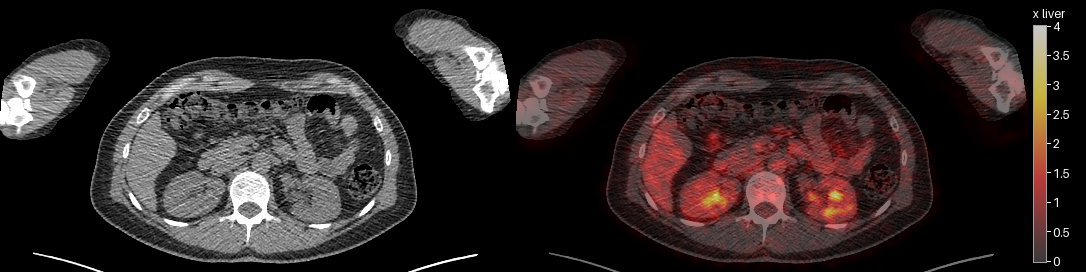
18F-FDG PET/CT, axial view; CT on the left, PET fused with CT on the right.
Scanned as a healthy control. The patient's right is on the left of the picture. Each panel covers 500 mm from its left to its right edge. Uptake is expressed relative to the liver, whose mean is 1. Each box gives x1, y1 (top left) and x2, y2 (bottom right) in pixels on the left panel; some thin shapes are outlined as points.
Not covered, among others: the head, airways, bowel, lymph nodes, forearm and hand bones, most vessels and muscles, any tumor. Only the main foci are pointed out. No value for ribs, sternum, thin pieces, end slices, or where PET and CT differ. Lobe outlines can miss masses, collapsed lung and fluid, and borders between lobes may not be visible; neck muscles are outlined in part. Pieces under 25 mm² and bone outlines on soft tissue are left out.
Abdominal level.
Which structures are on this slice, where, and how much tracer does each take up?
Left kidney, x1=288 y1=176 x2=340 y2=223, mean uptake 1.5 times the liver's. Right kidney, x1=164 y1=173 x2=225 y2=218, mean uptake 1.5 times the liver's. Liver x1=126 y1=111 x2=177 y2=212: mean uptake on this slice 1.0 times the whole liver's mean. The pancreas is at x1=213 y1=138 x2=246 y2=158, mean uptake 0.5 times the liver's. Aorta x1=252 y1=154 x2=271 y2=173: mean uptake 1.1 times the liver's. The inferior vena cava is at x1=215 y1=156 x2=240 y2=173, mean uptake 0.8 times the liver's. Left deep back muscles x1=252 y1=222 x2=313 y2=251: mean uptake 0.2 times the liver's. The right deep back muscles are at x1=184 y1=223 x2=243 y2=250, mean uptake 0.2 times the liver's. Left humerus x1=474 y1=59 x2=503 y2=111: mean uptake 0.3 times the liver's. Right humerus x1=6 y1=88 x2=31 y2=131: mean uptake 0.1 times the liver's. Vertebra, outline 241,172 253,172 265,179 268,185 265,210 277,219 268,221 263,218 254,222 248,239 248,226 243,222 228,218 221,221 221,217 231,216 235,211 231,185, mean uptake 0.9 times the liver's. The right ribs are at x1=137 y1=108 x2=148 y2=122 and x1=123 y1=143 x2=128 y2=156 and x1=129 y1=192 x2=140 y2=208 and x1=164 y1=219 x2=187 y2=225. The left ribs are at x1=374 y1=117 x2=382 y2=130 and x1=386 y1=151 x2=390 y2=164 and x1=360 y1=200 x2=373 y2=215 and x1=309 y1=223 x2=330 y2=228.
On PET there is increased uptake at x1=308 y1=207 x2=323 y2=216 and x1=313 y1=190 x2=325 y2=200, in or next to the left kidney (brightest of these: peak above 4 times the liver's mean, the top of the scale). Increased uptake in or close to the right kidney lies at x1=187 y1=189 x2=209 y2=207; peak uptake 3.4 times the liver's mean.